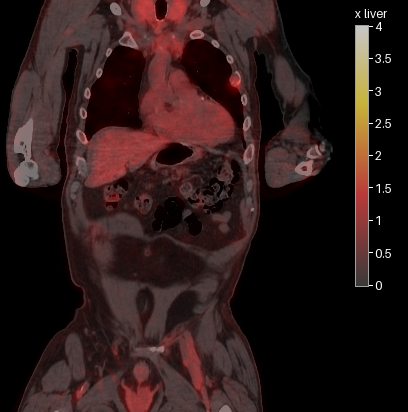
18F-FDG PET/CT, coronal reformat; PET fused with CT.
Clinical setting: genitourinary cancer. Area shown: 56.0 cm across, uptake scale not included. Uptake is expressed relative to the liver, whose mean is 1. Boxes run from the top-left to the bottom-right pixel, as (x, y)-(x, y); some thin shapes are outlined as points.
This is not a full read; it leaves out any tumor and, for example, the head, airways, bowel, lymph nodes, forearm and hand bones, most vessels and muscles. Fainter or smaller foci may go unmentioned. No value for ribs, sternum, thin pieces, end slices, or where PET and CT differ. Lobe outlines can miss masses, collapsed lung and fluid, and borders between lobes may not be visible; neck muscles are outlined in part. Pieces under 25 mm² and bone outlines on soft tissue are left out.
The plane lies in the front part of the trunk.
[{"structure": "liver", "location": "(86, 129)-(166, 188)", "uptake": "here 0.9 times the whole liver's mean"}, {"structure": "right middle lobe", "location": "(86, 91)-(142, 138)", "uptake": "mean uptake 0.3 times the liver's"}, {"structure": "left upper lobe", "location": "(182, 41)-(241, 125)", "uptake": "mean uptake 0.3 times the liver's"}, {"structure": "right upper lobe", "location": "(92, 48)-(144, 94)", "uptake": "mean uptake 0.3 times the liver's"}, {"structure": "stomach", "location": "(150, 144)-(200, 169)", "uptake": "mean uptake 0.2 times the liver's"}, {"structure": "left thyroid lobe", "location": "(166, 0)-(176, 20) and (161, 22)-(165, 27)", "uptake": "mean uptake 1.2 times the liver's"}, {"structure": "right thyroid lobe", "location": "(147, 0)-(160, 27)"}, {"structure": "myocardium", "location": "outline (201, 100) (216, 101) (229, 111) (234, 123) (234, 132) (232, 137) (224, 143) (215, 143) (196, 127) (192, 111) (195, 104)", "uptake": "mean uptake 0.7 times the liver's"}, {"structure": "right atrium", "location": "(141, 91)-(169, 113)", "uptake": "mean uptake 0.8 times the liver's"}, {"structure": "left ventricle", "location": "(203, 107)-(229, 137)", "uptake": "mean uptake 0.9 times the liver's"}, {"structure": "right ventricle", "location": "(149, 88)-(213, 144)", "uptake": "mean uptake 0.9 times the liver's"}, {"structure": "aorta", "location": "(148, 51)-(173, 102)", "uptake": "mean uptake 0.8 times the liver's"}, {"structure": "left external iliac or femoral artery", "location": "(184, 330)-(197, 361)"}, {"structure": "left femoral vein", "location": "(179, 339)-(189, 360)"}, {"structure": "pulmonary artery", "location": "(169, 70)-(193, 90)", "uptake": "mean uptake 0.8 times the liver's"}, {"structure": "left iliopsoas", "location": "(199, 309)-(216, 354)", "uptake": "mean uptake 0.2 times the liver's"}, {"structure": "left pubic bone near the pubic tubercle", "location": "(149, 346)-(163, 351)"}, {"structure": "left clavicle", "location": "(201, 0)-(209, 6)"}, {"structure": "right clavicle", "location": "(110, 3)-(120, 15)"}, {"structure": "left femur", "location": "(219, 405)-(230, 411)"}, {"structure": "right humerus", "location": "(15, 117)-(37, 176)", "uptake": "mean uptake 0.2 times the liver's"}, {"structure": "right ribs", "location": "(119, 32)-(136, 47) and (107, 48)-(111, 56) and (96, 69)-(101, 77) and (85, 88)-(89, 97) and (80, 108)-(86, 118) and (77, 130)-(86, 143) and (77, 157)-(78, 165)"}, {"structure": "left ribs", "location": "(190, 31)-(203, 39) and (212, 40)-(218, 46) and (226, 54)-(232, 62) and (235, 72)-(240, 83) and (242, 94)-(246, 105) and (243, 117)-(250, 129) and (244, 144)-(253, 163)"}]
Focal uptake in the lower neck, right of the midline, next to the right thyroid lobe, at (138, 0)-(151, 17): peak uptake 1.5 times the liver's mean. Focal uptake in the lower neck, left of the midline, next to the left thyroid lobe, at (175, 1)-(183, 14): peak uptake 1.5 times the liver's mean.